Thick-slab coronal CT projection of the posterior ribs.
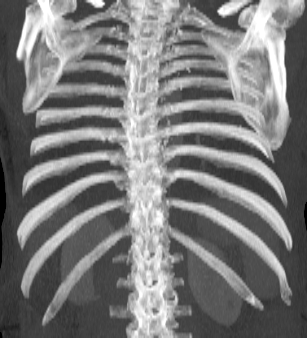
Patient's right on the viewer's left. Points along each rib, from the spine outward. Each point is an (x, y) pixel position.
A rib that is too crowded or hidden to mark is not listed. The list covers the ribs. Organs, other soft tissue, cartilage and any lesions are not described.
Left 1st rib: (183, 11) (201, 16)
Right 2nd rib: (100, 18) (80, 23)
Left 2nd rib: (179, 23) (199, 25) (219, 29)
Right 3rd rib: (118, 34) (98, 31)
Left 3rd rib: (176, 36) (197, 36)
Right 4th rib: (115, 51) (95, 50)
Left 4th rib: (173, 52) (194, 49)
Right 5th rib: (113, 69) (93, 64) (72, 69)
Left 5th rib: (171, 67) (193, 64) (214, 65)
Right 6th rib: (112, 92) (91, 88) (70, 90)
Left 6th rib: (170, 86) (191, 81) (212, 83)
Right 7th rib: (111, 112) (91, 111) (70, 113)
Left 7th rib: (170, 109) (191, 104) (211, 105)
Right 8th rib: (112, 133) (91, 133) (70, 136)
Left 8th rib: (170, 131) (191, 128) (212, 130)
Right 9th rib: (114, 156) (93, 157) (73, 162)
Left 9th rib: (171, 152) (192, 150) (214, 156)
Right 10th rib: (116, 176) (95, 178) (75, 189)
Left 10th rib: (174, 175) (195, 176) (217, 186)
Right 11th rib: (117, 203) (97, 210) (77, 223)
Left 11th rib: (176, 203) (197, 208) (218, 218)
Right 12th rib: (119, 233) (100, 250) (80, 267)
Left 12th rib: (178, 235) (200, 250) (222, 268)